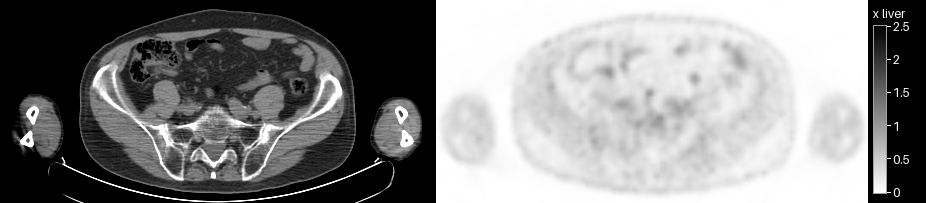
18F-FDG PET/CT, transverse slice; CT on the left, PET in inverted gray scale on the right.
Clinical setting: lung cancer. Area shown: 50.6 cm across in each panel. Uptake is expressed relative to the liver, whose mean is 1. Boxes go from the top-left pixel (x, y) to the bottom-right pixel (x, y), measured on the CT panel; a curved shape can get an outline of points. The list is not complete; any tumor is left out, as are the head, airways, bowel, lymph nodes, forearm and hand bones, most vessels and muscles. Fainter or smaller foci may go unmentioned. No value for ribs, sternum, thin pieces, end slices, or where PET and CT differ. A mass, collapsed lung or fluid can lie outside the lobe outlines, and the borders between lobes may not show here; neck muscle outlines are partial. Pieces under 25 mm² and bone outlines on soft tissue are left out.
Pelvis.
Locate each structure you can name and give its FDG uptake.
| Structure | Location | Uptake |
|---|---|---|
| right iliac artery | (177, 98) to (189, 110) | - |
| left iliac vein | (228, 98) to (247, 118) | - |
| right iliac vein | (182, 104) to (194, 115) | - |
| left deep back muscles | (219, 163) to (238, 180) | mean uptake 0.4 times the liver's |
| right deep back muscles | (185, 163) to (208, 180) | mean uptake 0.4 times the liver's |
| left gluteus maximus | (265, 152) to (301, 175) | mean uptake 0.3 times the liver's |
| right gluteus maximus | (124, 149) to (162, 175) | mean uptake 0.3 times the liver's |
| left gluteus medius | outline (337, 105) (341, 106) (340, 116) (326, 136) (281, 155) (273, 155) (275, 148) (286, 135) (318, 119) | mean uptake 0.3 times the liver's |
| right gluteus medius | outline (92, 96) (100, 99) (148, 139) (154, 153) (145, 153) (107, 134) (92, 111) | mean uptake 0.4 times the liver's |
| left psoas | (253, 86) to (282, 120) | mean uptake 0.4 times the liver's |
| left iliacus | outline (311, 103) (311, 108) (306, 114) (285, 123) (279, 122) (292, 115) (298, 109) | - |
| right iliopsoas | (137, 81) to (179, 123) and (122, 92) to (135, 111) | mean uptake 0.5 times the liver's |
| left ilium | outline (324, 72) (338, 81) (341, 89) (339, 98) (330, 109) (298, 123) (281, 135) (260, 171) (243, 180) (243, 161) (262, 138) (265, 125) (285, 126) (304, 116) (317, 99) (321, 75) | mean uptake 0.5 times the liver's |
| right ilium | outline (112, 62) (115, 65) (114, 77) (118, 94) (123, 103) (141, 120) (155, 126) (164, 125) (168, 140) (182, 153) (182, 180) (173, 178) (162, 166) (150, 136) (128, 115) (102, 98) (93, 86) (98, 71) | mean uptake 0.4 times the liver's |
| sacrum | (165, 107) to (263, 152) and outline (197, 148) (201, 148) (213, 162) (217, 161) (227, 149) (233, 150) (236, 157) (233, 160) (226, 158) (213, 168) (200, 158) (194, 160) (190, 158) (192, 152) | mean uptake 0.5 times the liver's |